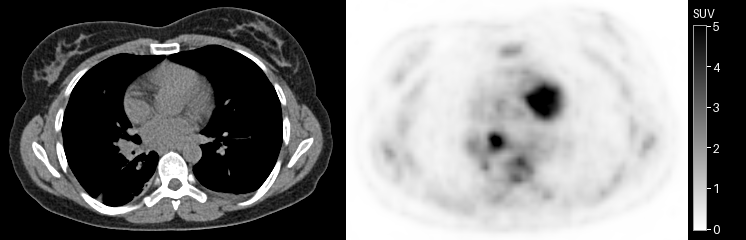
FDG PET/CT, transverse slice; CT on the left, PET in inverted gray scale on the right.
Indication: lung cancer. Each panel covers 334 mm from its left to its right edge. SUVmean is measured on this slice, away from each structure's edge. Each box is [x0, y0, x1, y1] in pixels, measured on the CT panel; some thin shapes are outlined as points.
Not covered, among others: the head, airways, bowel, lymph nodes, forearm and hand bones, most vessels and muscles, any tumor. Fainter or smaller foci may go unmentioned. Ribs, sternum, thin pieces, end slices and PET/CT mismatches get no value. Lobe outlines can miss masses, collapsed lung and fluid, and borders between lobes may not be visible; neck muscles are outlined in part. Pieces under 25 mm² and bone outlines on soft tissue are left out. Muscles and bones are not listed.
Thoracic level.
Left lower lobe [193, 113, 281, 195]: SUVmean 0.5. Right lower lobe, [97, 152, 157, 206], SUVmean 0.7. The right middle lobe is at [66, 65, 148, 156], SUVmean 0.4. Left upper lobe, [171, 45, 281, 130], SUVmean 0.4. Right upper lobe outline 119,54 162,56 162,59 152,66 129,64 122,67 104,87 86,93 67,111 65,130 68,136 88,153 112,157 102,180 104,187 99,195 93,196 69,166 63,142 63,117 77,82 103,60: SUVmean 0.4. Myocardium [183, 87, 205, 110]: peak above SUV 5, the top of the scale. Left atrium, [143, 114, 193, 146], SUVmean 1.8. The right atrium is at [123, 83, 150, 121], SUVmean 1.2. Right ventricle [151, 63, 198, 93]: SUVmean 1.6. The aorta is at [154, 93, 179, 113] and [182, 142, 201, 162], SUVmean 1.6.